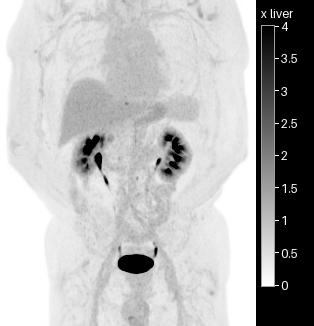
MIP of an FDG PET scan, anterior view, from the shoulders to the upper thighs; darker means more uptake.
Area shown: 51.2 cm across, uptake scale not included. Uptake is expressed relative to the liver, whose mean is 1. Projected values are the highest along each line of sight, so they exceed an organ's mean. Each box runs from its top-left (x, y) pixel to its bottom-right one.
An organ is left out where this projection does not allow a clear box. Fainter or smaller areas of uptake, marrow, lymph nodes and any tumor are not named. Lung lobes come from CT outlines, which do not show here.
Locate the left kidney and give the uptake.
At (153, 126) to (191, 183); peak over 4 x liver, where the scale ends.
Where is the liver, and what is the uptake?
At (57, 81) to (150, 154); projected value about 1.2 x the liver's mean.
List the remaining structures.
Spleen: (155, 92) to (199, 124); projected value about 0.9 x the liver's mean
Urinary bladder: (116, 252) to (154, 274); peak over 4 x liver, where the scale ends
Right kidney: (70, 130) to (109, 181); peak over 4 x liver, where the scale ends
Further areas of uptake project over the abdomen or pelvis at (153, 245) to (158, 257) and (102, 174) to (109, 185); brightest of these: peak over 4 x liver, where the scale ends.